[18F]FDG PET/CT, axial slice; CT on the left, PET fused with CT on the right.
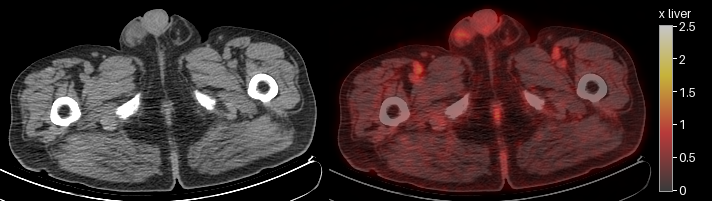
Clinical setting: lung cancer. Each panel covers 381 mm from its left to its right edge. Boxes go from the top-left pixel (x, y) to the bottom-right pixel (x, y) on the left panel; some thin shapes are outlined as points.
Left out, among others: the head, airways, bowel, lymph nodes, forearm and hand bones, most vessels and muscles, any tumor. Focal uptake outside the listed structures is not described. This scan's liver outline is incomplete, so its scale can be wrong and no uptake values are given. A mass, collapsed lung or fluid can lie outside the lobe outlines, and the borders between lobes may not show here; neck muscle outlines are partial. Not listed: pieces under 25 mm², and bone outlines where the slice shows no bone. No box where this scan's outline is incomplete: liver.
Pelvis.
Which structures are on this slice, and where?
The left gluteus maximus is at (190, 117) to (288, 172). Right gluteus maximus at (53, 136) to (158, 180). Left ischium: (195, 91) to (214, 109). The right ischium is at (115, 95) to (139, 118). Left femur at (248, 73) to (277, 102). The right femur is at (50, 97) to (80, 126).